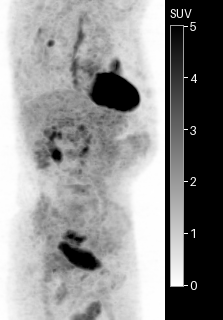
FDG PET of the trunk, maximum intensity projection, right anterior oblique view, rotated 60°, from the shoulders to the upper thighs; darker means more uptake.
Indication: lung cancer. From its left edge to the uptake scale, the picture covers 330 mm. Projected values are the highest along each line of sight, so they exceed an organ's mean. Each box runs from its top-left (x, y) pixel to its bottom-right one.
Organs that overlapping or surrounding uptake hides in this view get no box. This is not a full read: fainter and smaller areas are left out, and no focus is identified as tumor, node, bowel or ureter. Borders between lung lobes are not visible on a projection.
Organs that stand out:
Heart: (68, 58) to (141, 114); peak above SUV 5, the top of the scale
Left kidney: (68, 119) to (103, 174); peak SUV 4.9 in this picture
Right kidney: (29, 119) to (73, 173); peak above SUV 5, the top of the scale
Urinary bladder: (56, 242) to (104, 275); peak above SUV 5, the top of the scale
Focal uptake in the right lung field, in or next to the right upper lobe, at (46, 40) to (55, 47): peak SUV 4.1 in this picture. An area of increased uptake lies in the chest, near the midline, covering (71, 17) to (84, 62); peak SUV 3.7 in this picture. A focus of increased uptake lies in the chest, near the midline, at (73, 67) to (76, 70); peak SUV 3.7 in this picture. A focus of increased uptake lies in the chest, near the midline, at (78, 67) to (80, 69); peak SUV 3.7 in this picture.
Further increased uptake at (64, 230) to (84, 243) (peak above SUV 5, the top of the scale) lies outside the named organs, though on this projection it may overlap them.